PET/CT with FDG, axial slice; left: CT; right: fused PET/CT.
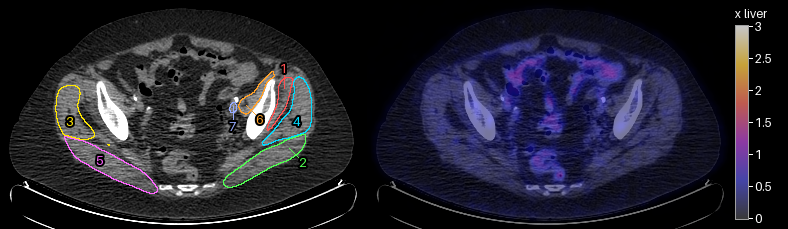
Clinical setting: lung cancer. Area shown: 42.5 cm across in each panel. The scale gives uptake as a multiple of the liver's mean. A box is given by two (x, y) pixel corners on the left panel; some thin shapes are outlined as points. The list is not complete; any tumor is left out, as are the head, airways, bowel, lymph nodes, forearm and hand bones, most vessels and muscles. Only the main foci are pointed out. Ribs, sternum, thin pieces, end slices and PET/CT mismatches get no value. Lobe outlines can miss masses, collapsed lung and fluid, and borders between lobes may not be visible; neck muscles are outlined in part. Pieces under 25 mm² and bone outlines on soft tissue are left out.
The slice passes through the pelvis.
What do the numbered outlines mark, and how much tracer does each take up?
1: left gluteus minimus, mean uptake 0.2 times the liver's
2: left gluteus maximus, mean uptake 0.2 times the liver's
3: right gluteus medius, mean uptake 0.3 times the liver's
4: left gluteus medius, mean uptake 0.3 times the liver's
5: right gluteus maximus, mean uptake 0.3 times the liver's
6: left iliopsoas, mean uptake 0.3 times the liver's
7: left external iliac vein
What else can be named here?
Left external iliac artery: (233, 97)-(238, 102)
Right external iliac artery: (134, 95)-(139, 100)
Right iliac vein: (136, 100)-(143, 110)
Right gluteus minimus: (83, 82)-(108, 132); mean uptake 0.3 times the liver's
Right iliopsoas: outline (94, 74) (109, 81) (130, 99) (130, 112) (125, 114) (120, 110); mean uptake 0.3 times the liver's
Left ilium: (247, 80)-(274, 138); mean uptake 0.4 times the liver's
Right ilium: (96, 82)-(127, 139); mean uptake 0.4 times the liver's
Sacrum: (176, 185)-(198, 195) and (159, 185)-(172, 189) and (203, 184)-(214, 187)